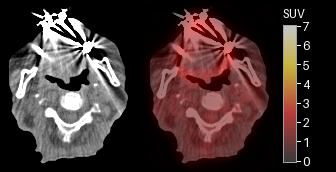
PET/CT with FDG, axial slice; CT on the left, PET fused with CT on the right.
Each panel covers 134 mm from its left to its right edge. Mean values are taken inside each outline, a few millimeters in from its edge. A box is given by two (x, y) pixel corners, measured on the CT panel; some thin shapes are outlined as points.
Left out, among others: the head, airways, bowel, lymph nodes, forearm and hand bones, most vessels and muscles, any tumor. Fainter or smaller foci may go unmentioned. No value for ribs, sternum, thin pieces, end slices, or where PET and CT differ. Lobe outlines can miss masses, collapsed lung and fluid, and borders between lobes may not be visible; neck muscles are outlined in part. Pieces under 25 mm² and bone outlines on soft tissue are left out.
Level of the upper cervical spine.
| Structure | Location |
|---|---|
| cervical vertebra | (62, 92)-(80, 110) and outline (95, 104) (99, 110) (92, 111) (90, 121) (74, 130) (68, 140) (63, 139) (54, 118) (47, 115) (47, 111) (51, 109) (64, 123) (73, 124) |